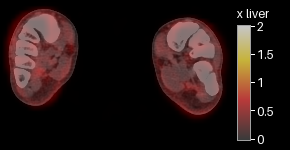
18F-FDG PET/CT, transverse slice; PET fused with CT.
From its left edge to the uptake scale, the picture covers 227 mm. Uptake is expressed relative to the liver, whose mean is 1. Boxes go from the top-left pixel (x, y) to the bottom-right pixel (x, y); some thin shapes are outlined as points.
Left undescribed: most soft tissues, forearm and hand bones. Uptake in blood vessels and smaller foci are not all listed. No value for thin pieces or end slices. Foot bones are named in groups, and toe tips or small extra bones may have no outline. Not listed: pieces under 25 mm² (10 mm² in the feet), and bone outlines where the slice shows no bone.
Ankle or foot level.
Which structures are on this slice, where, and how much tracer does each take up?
On this slice:
Left tarsal and metatarsal bones: (167, 22) to (217, 94); mean uptake 0.2 times the liver's
Right metatarsal bones: (14, 24) to (39, 87) and (40, 14) to (57, 25); mean uptake 0.2 times the liver's
Right tarsal bones: (27, 15) to (59, 42)